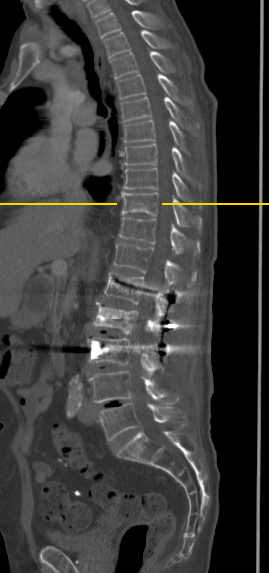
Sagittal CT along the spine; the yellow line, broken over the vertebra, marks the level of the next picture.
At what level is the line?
Level: T10.
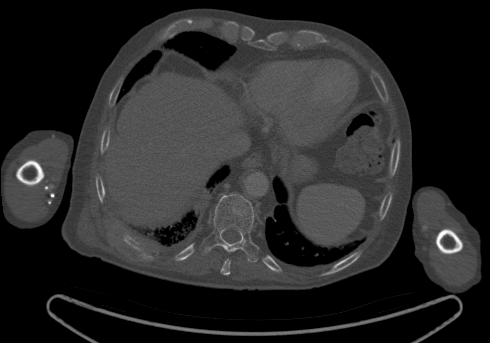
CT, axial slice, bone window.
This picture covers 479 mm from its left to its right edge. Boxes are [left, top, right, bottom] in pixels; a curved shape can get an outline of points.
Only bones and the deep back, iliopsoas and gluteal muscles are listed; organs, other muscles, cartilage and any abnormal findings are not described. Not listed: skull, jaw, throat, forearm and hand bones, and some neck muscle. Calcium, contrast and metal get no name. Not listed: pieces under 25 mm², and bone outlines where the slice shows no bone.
| Structure | Location |
|---|---|
| part of T9 | [221, 259, 230, 274] |
| T10 | [198, 193, 259, 262] |
| left rib 6 | [371, 72, 387, 101] |
| left rib 7 | [390, 141, 399, 174] |
| left rib 8 | [379, 194, 391, 218] |
| left rib 9 | [323, 252, 359, 274] |
| left rib 10 | [263, 256, 280, 270] |
| right rib 6 | [109, 79, 122, 106] |
| right rib 7 | [101, 130, 110, 152] |
| right rib 8 | [96, 176, 104, 201] |
| right rib 9 | [125, 237, 151, 257] |
| right rib 10 | [176, 246, 193, 259] |
| sternum | [248, 39, 272, 48] |
| left humerus | [436, 228, 462, 254] |
| right humerus | [16, 159, 44, 186] |
| left paraspinal muscles | [232, 255, 273, 278] |
| right paraspinal muscles | [181, 250, 222, 271] |